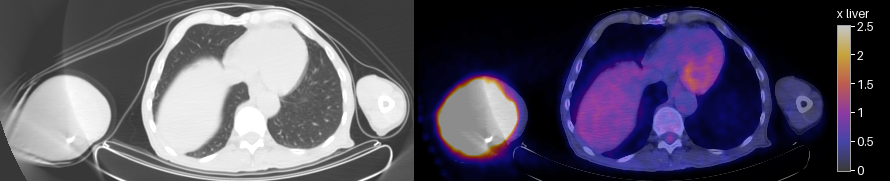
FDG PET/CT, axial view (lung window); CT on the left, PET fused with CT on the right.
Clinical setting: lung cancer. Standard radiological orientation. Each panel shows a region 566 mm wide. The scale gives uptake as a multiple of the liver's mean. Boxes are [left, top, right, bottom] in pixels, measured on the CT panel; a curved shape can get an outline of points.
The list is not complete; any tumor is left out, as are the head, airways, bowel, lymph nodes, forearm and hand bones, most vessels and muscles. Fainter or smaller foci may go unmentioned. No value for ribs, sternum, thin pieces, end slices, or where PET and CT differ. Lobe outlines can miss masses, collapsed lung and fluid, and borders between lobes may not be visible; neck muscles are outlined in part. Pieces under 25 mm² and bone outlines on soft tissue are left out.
Level of the lung bases and upper abdomen.
[{"structure": "liver", "location": "[159, 67, 225, 147]", "uptake": "mean uptake on this slice 0.9 times the whole liver's mean"}, {"structure": "lower lobe of the left lung", "location": "[267, 46, 342, 148]", "uptake": "about 0.3 x liver"}, {"structure": "lower lobe of the right lung", "location": "outline 242,81 247,85 249,98 239,103 235,109 232,128 225,145 202,157 186,155 187,152 194,151 213,136 219,127 222,104 228,89 and outline 191,63 181,70 165,91 154,120 152,100 161,75", "uptake": "about 0.4 x liver"}, {"structure": "middle lobe of the right lung", "location": "[162, 23, 246, 74]", "uptake": "about 0.2 x liver"}, {"structure": "upper lobe of the left lung", "location": "outline 293,24 299,31 308,38 316,41 320,46 315,51 308,54 306,42 293,27"}, {"structure": "heart muscle", "location": "outline 285,29 295,31 302,38 307,49 307,59 304,70 296,83 288,90 281,92 270,89 264,84 260,70 272,41"}, {"structure": "left ventricle", "location": "[268, 34, 302, 85]", "uptake": "about 0.9 x liver"}, {"structure": "right ventricle", "location": "[236, 28, 282, 71]", "uptake": "about 0.6 x liver"}, {"structure": "aorta", "location": "[256, 92, 278, 116]", "uptake": "about 0.6 x liver"}, {"structure": "IVC", "location": "[223, 70, 242, 84]", "uptake": "about 0.6 x liver"}, {"structure": "left paraspinal muscles", "location": "[256, 149, 294, 165]", "uptake": "about 0.4 x liver"}, {"structure": "right paraspinal muscles", "location": "[213, 149, 249, 167]", "uptake": "about 0.4 x liver"}, {"structure": "left humerus", "location": "[378, 96, 393, 112]", "uptake": "about 0.2 x liver"}, {"structure": "sternum", "location": "[226, 16, 245, 23]"}, {"structure": "vertebra", "location": "[235, 107, 265, 134] and [240, 140, 262, 153]", "uptake": "about 0.6 x liver"}, {"structure": "right ribs", "location": "[158, 61, 163, 72] and [151, 81, 155, 91] and [147, 99, 151, 109] and [150, 121, 155, 131] and [165, 147, 175, 155] and [199, 154, 216, 161]"}, {"structure": "left ribs", "location": "[326, 48, 333, 59] and [338, 69, 344, 80] and [343, 91, 346, 101] and [342, 113, 346, 123] and [324, 136, 333, 146] and [291, 149, 304, 153]"}]
Increased uptake at the level of the lower chest or upper abdomen, 26 cm right of the midline covers [20, 79, 98, 155] (peak above the display maximum of 2.5 x liver).